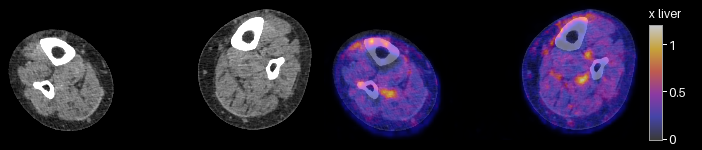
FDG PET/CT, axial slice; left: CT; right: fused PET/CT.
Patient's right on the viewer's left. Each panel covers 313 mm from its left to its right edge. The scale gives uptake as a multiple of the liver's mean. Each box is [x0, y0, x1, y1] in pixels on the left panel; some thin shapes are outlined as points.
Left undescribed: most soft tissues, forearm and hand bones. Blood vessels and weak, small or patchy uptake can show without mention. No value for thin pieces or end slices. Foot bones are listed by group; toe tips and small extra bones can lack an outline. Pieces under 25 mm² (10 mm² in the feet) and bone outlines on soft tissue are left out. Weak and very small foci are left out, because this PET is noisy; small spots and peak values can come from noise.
Lower legs.
| Structure | Location | Uptake |
|---|---|---|
| left fibula | [266, 57, 283, 79] | mean uptake 0.2 times the liver's |
| right fibula | [33, 80, 53, 98] | mean uptake 0.3 times the liver's |
| left tibia | [231, 17, 263, 51] | mean uptake 0.1 times the liver's |
| right tibia | [40, 37, 74, 65] | mean uptake 0.3 times the liver's |